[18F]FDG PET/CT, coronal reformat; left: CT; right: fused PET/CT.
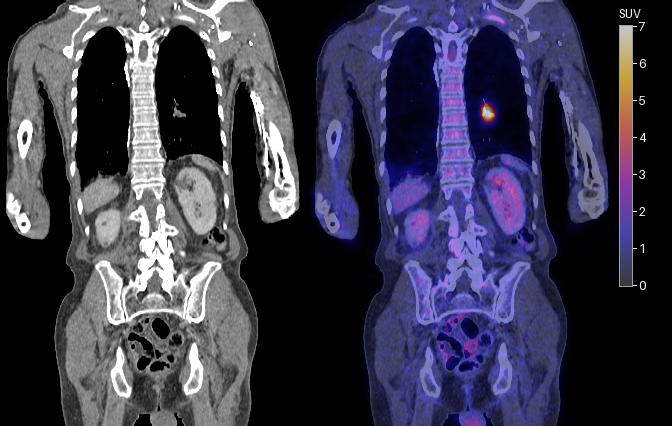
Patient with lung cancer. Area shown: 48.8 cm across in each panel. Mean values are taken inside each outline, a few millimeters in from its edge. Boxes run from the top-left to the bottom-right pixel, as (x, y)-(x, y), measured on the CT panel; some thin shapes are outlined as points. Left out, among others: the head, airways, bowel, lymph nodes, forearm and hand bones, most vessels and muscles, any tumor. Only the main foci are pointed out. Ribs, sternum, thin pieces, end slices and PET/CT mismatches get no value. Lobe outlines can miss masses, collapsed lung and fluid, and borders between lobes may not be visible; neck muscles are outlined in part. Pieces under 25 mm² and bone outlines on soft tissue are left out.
The plane lies in the back part of the trunk.
Left kidney, (174, 167)-(215, 234), SUVmean about 2.2, above the liver. Right kidney (95, 208)-(120, 245): SUVmean about 2.1, similar to the liver. The liver is at (82, 180)-(118, 213), SUVmean about 1.9. Left lower lobe, (156, 41)-(222, 162), SUVmean about 0.4, well below the liver. Right lower lobe, (75, 54)-(128, 185), SUVmean about 0.5, well below the liver. Left upper lobe: (164, 26)-(201, 44). Right upper lobe (82, 28)-(125, 65): SUVmean about 0.5, well below the liver. Spleen (192, 154)-(215, 170): SUVmean about 1.8, similar to the liver. Left deep back muscles (145, 0)-(167, 27): SUVmean about 1.1. Right deep back muscles (122, 2)-(140, 29) and (126, 250)-(141, 264): SUVmean about 1.1. Left gluteus maximus (220, 319)-(248, 361) and (217, 385)-(236, 425): SUVmean about 0.7. Right gluteus maximus (65, 308)-(97, 425): SUVmean about 0.7. The left gluteus medius is at (206, 272)-(236, 331), SUVmean about 0.7. Right gluteus medius (82, 270)-(105, 326): SUVmean about 0.7. The left psoas is at outline (168, 197) (173, 207) (175, 208) (175, 211) (177, 212) (180, 222) (173, 219) (173, 216) (170, 213). Right psoas at (129, 197)-(132, 209). Left ilium (185, 261)-(220, 322): SUVmean about 1.3. Left hip bone (184, 342)-(203, 395): SUVmean about 1.1. Right ilium (95, 261)-(123, 324): SUVmean about 1.5. Right hip bone (110, 347)-(130, 397): SUVmean about 1.0. Sacrum, (121, 276)-(189, 320), SUVmean about 1.3. Left humerus (269, 122)-(294, 204): SUVmean about 0.4. Right humerus, (18, 118)-(31, 157) and (7, 193)-(12, 204), SUVmean about 0.9. Left scapula, outline (183, 0) (198, 9) (210, 8) (215, 0) (236, 0) (226, 3) (217, 13) (219, 19) (218, 27) (220, 30) (228, 30) (229, 37) (220, 42) (217, 28) (212, 27) (212, 19) (203, 12) (186, 7), SUVmean about 0.9. The right scapula is at outline (70, 6) (77, 6) (82, 9) (97, 6) (98, 10) (92, 12) (87, 20) (81, 24) (73, 36) (72, 55) (71, 57) (66, 57) (63, 49) (70, 44) (74, 30) (79, 27) (85, 18) (85, 15) (81, 12) (70, 10), SUVmean about 1.0. Vertebrae (parts of 16 levels), (142, 8)-(144, 14) and (160, 17)-(163, 22) and (139, 21)-(148, 31) and (126, 28)-(159, 42) and (133, 43)-(139, 61) and (145, 43)-(153, 61) and (131, 64)-(153, 78) and (131, 79)-(153, 93) and (132, 96)-(155, 110) and (132, 111)-(156, 127) and (132, 128)-(159, 144) and (131, 145)-(163, 160) and (131, 163)-(164, 183) and (133, 184)-(162, 198) and (157, 205)-(163, 217) and outline (139, 206) (142, 206) (142, 209) (144, 210) (148, 231) (147, 234) (144, 220) (131, 219) (132, 212) (137, 210) and (145, 220)-(177, 254) and (139, 221)-(144, 235) and (139, 240)-(144, 250) and outline (168, 240) (170, 240) (172, 252) (168, 255) (165, 269) (155, 258) (152, 264) (148, 265) (143, 271) (142, 259) (148, 259) (155, 248) (158, 248) (159, 252) (164, 255) (167, 252) and (179, 251)-(183, 254) and (138, 259)-(141, 269) and outline (170, 259) (172, 261) (172, 269) (175, 271) (170, 271) (166, 279) (163, 280) (163, 278) (159, 275) (159, 270) (157, 268) (164, 272) (168, 267) and (139, 268)-(153, 280) and (182, 268)-(187, 273), SUVmean about 1.9. Right ribs: (98, 19)-(106, 22) and (117, 28)-(124, 35) and (82, 32)-(93, 42) and (126, 43)-(131, 52) and (76, 51)-(81, 61) and (72, 69)-(76, 80) and (71, 88)-(76, 100) and (71, 109)-(75, 123) and (71, 131)-(75, 147) and (70, 161)-(74, 175) and (77, 199)-(81, 213) and (84, 227)-(87, 234). Left ribs: (178, 17)-(194, 22) and (162, 28)-(167, 35) and (200, 32)-(208, 40) and (154, 43)-(158, 53) and (207, 51)-(214, 59) and (212, 68)-(217, 76) and (216, 84)-(220, 95) and (218, 107)-(222, 119) and (220, 131)-(225, 145) and (223, 161)-(227, 174) and (224, 195)-(227, 207) and (223, 223)-(225, 228).
Focal uptake in the left lung field, in or next to the left lower lobe, at (171, 103)-(186, 123): peak over SUV 7, where the scale ends.